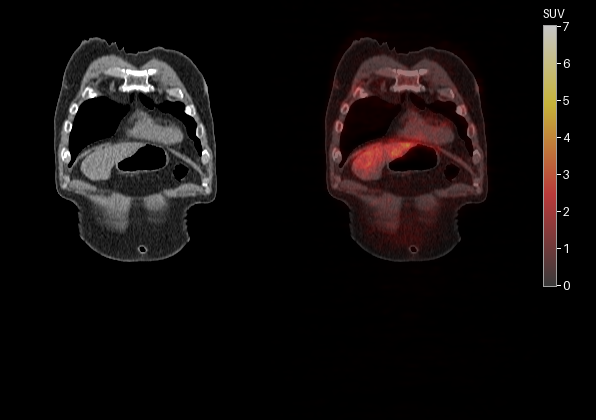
[18F]FDG PET/CT, coronal view; left: CT; right: fused PET/CT.
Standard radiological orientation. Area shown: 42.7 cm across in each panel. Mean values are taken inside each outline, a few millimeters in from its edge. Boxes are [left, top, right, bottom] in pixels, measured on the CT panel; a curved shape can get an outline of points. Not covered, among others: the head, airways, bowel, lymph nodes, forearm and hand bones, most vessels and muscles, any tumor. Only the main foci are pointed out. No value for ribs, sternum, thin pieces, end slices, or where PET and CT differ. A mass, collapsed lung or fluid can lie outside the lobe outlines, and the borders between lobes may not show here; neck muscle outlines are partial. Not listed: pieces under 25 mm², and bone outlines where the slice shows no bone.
The plane lies in the front part of the trunk.
| Structure | Location | Uptake |
|---|---|---|
| liver | [81, 142, 143, 179] | SUVmean 2.2 |
| right lower lobe | [70, 154, 75, 164] | - |
| right middle lobe | [70, 105, 125, 155] | SUVmean 0.2 |
| left upper lobe | outline 167,103 169,105 178,103 182,107 180,111 191,118 195,126 193,136 198,139 199,147 201,148 199,153 194,139 188,136 188,129 185,124 170,111 161,110 and [142, 99, 152, 108] | - |
| right upper lobe | [84, 99, 112, 104] | - |
| stomach | [116, 142, 168, 171] | SUVmean 0.3 |
| myocardium | [171, 129, 180, 138] | - |
| right ventricle | [131, 114, 173, 141] | SUVmean 1.0 |
| sternum | [123, 69, 148, 91] | - |
| right ribs | [83, 88, 92, 98] and [70, 105, 77, 113] and [65, 122, 70, 130] and [61, 148, 68, 158] | - |
| left ribs | [186, 107, 194, 115] and [195, 126, 201, 136] | - |